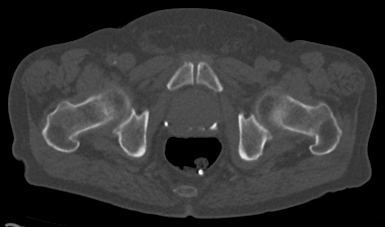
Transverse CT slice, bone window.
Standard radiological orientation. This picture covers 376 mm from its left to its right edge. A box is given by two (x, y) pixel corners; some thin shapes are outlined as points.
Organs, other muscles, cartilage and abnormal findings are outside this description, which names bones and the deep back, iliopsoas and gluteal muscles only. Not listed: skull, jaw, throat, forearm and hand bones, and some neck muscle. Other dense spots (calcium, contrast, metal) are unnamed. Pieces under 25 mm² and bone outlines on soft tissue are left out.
Pelvic level.
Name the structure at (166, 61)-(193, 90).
Right pubis.
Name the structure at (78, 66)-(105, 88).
Right iliopsoas muscle.
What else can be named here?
Left femur: (254, 89)-(341, 155)
Left pubis: (197, 60)-(222, 91)
Coccyx or lowest sacrum: (177, 185)-(194, 196)
Left iliopsoas muscle: (283, 69)-(310, 97)
Right gluteus maximus: (41, 154)-(165, 204)
Right femur: (42, 85)-(133, 153)
Right acetabulum and ischium: (114, 109)-(148, 157)
Left gluteus maximus: (208, 158)-(344, 205)
Left acetabulum and ischium: (238, 112)-(271, 162)